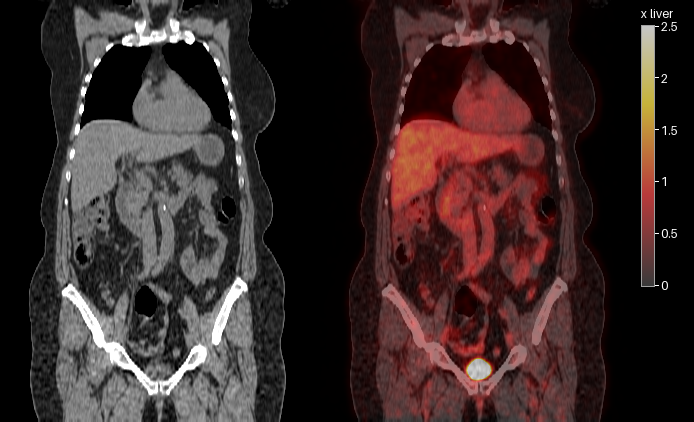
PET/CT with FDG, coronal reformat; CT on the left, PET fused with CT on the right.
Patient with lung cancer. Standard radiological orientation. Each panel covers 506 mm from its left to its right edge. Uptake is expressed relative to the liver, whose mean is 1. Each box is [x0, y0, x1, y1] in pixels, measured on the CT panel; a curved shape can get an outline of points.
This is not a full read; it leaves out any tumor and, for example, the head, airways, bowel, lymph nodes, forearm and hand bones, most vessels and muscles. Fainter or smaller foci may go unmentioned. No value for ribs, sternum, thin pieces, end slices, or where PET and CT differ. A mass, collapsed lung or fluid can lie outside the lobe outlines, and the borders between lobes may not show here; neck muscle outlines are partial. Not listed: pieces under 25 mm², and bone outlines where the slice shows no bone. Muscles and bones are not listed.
The plane lies in the middle of the trunk.
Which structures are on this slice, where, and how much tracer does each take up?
The urinary bladder is at [144, 363, 171, 380], peak above 2.5 times the liver's mean, the top of the scale. The liver is at [71, 119, 198, 212], mean uptake on this slice 1.0 times the whole liver's mean. The right lower lobe is at [81, 116, 105, 127]. Right middle lobe, [82, 81, 140, 118], mean uptake 0.2 times the liver's. Left upper lobe [163, 41, 231, 124]: mean uptake 0.2 times the liver's. Right upper lobe [89, 47, 149, 87]: mean uptake 0.2 times the liver's. The pancreas is at [131, 181, 151, 215] and [172, 163, 192, 187], mean uptake 0.6 times the liver's. Stomach, [194, 134, 224, 165], mean uptake 0.5 times the liver's. Myocardium [172, 91, 211, 130]: mean uptake 0.6 times the liver's. Right atrium [131, 81, 152, 127]: mean uptake 0.6 times the liver's. Left ventricle, [181, 100, 206, 127], mean uptake 0.6 times the liver's. The right ventricle is at [150, 78, 187, 133], mean uptake 0.6 times the liver's. Aorta, [158, 200, 173, 258], mean uptake 0.7 times the liver's. Left common iliac artery at [152, 259, 164, 277]. Left iliac artery at [180, 309, 183, 318]. Right iliac artery at [138, 269, 149, 280]. Right external iliac artery at [124, 325, 127, 330]. The left external iliac vein is at [185, 334, 192, 346]. Right external iliac vein: [120, 331, 125, 343]. The inferior vena cava is at [142, 209, 157, 262], mean uptake 0.7 times the liver's. Portal and splenic vein at [134, 169, 151, 187] and [131, 150, 135, 155] and [171, 175, 175, 180]. Pulmonary artery: [167, 72, 175, 77].